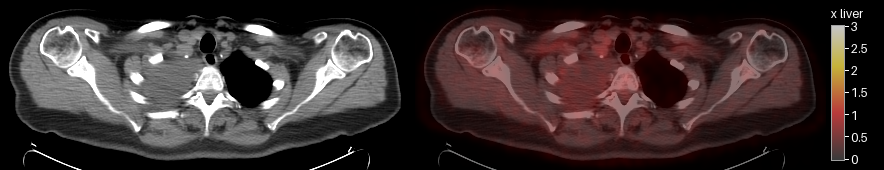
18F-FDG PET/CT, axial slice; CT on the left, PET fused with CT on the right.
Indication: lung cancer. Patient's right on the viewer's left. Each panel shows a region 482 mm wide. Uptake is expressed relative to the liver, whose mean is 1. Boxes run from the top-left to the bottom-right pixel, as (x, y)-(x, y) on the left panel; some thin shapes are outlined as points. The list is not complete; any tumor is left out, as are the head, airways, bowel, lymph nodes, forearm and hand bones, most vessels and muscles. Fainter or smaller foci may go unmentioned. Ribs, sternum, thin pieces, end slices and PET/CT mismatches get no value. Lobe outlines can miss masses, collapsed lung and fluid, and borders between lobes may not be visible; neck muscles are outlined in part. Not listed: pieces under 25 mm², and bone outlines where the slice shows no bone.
Level of the thoracic inlet.
[{"structure": "left upper lobe", "location": "(220, 52)-(271, 105)", "uptake": "mean uptake 0.2 times the liver's"}, {"structure": "left thyroid lobe", "location": "(213, 31)-(221, 41)"}, {"structure": "right thyroid lobe", "location": "(192, 30)-(204, 40)"}, {"structure": "left deep back muscles", "location": "(212, 109)-(236, 129)", "uptake": "mean uptake 0.4 times the liver's"}, {"structure": "right deep back muscles", "location": "(179, 106)-(203, 130)", "uptake": "mean uptake 0.3 times the liver's"}, {"structure": "left clavicle", "location": "(248, 25)-(272, 35)"}, {"structure": "right clavicle", "location": "(138, 22)-(164, 33)"}, {"structure": "left humerus", "location": "(331, 30)-(372, 71)", "uptake": "mean uptake 0.1 times the liver's"}, {"structure": "right humerus", "location": "(40, 27)-(81, 68)", "uptake": "mean uptake 0.3 times the liver's"}, {"structure": "left scapula", "location": "outline (328, 59) (344, 75) (331, 78) (312, 97) (281, 118) (273, 128) (270, 127) (269, 124) (292, 110) (310, 94) (316, 69) and (314, 33)-(325, 43)", "uptake": "mean uptake 0.3 times the liver's"}, {"structure": "right scapula", "location": "outline (82, 55) (95, 66) (97, 85) (103, 95) (113, 107) (123, 111) (139, 125) (137, 130) (123, 114) (108, 107) (83, 78) (68, 72) (67, 69) and (86, 29)-(98, 42)", "uptake": "mean uptake 0.4 times the liver's"}, {"structure": "vertebrae (parts of two levels)", "location": "(196, 70)-(222, 89) and outline (197, 93) (201, 94) (208, 106) (219, 94) (235, 105) (222, 106) (212, 112) (207, 122) (207, 134) (206, 118) (202, 110) (196, 105) (185, 104)", "uptake": "mean uptake 0.6 times the liver's"}, {"structure": "right ribs", "location": "(150, 53)-(162, 64) and (131, 74)-(143, 84) and (184, 89)-(194, 97) and (132, 93)-(145, 102) and (148, 111)-(177, 118)"}, {"structure": "left ribs", "location": "(255, 60)-(267, 69) and (273, 80)-(282, 89) and (224, 92)-(239, 105) and (262, 99)-(276, 108)"}]